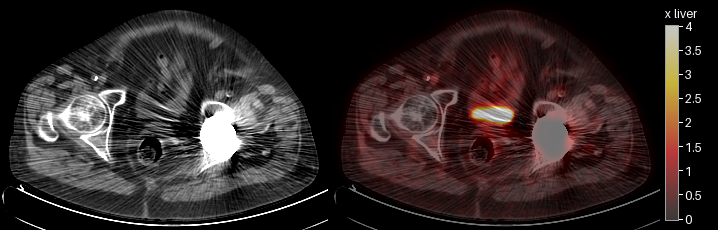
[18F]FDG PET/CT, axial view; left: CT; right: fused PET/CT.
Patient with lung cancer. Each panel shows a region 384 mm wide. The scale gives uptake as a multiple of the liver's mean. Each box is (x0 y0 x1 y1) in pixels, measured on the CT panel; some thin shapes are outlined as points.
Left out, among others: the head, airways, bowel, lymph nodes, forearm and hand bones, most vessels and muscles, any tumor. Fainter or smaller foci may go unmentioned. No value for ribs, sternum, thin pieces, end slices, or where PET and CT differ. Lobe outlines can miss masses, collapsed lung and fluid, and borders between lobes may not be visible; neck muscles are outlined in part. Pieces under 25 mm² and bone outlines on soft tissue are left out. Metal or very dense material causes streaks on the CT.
The slice passes through the pelvis.
Outlined structures:
- Urinary bladder: (169 97 183 114)
- Left femoral artery: (225 91 233 96)
- Right femoral artery: (91 75 96 80)
- Left external iliac or femoral vein: (215 91 224 99)
- Right femoral vein: (98 76 105 84)
- Left gluteus maximus: outline 284,156 290,157 292,163 286,173 278,178 247,184 200,200 169,201 164,197 166,187 199,179 231,176 264,166; mean uptake 0.3 times the liver's
- Right gluteus maximus: (27 142 131 194); mean uptake 0.3 times the liver's
- Left gluteus medius: (275 117 292 150); mean uptake 0.3 times the liver's
- Right gluteus medius: (26 98 39 127); mean uptake 0.4 times the liver's
- Left gluteus minimus: (260 115 269 128)
- Left iliopsoas: (234 93 258 104)
- Right iliopsoas: (73 79 88 90)
- Left hip bone: (199 101 235 171); mean uptake 0.3 times the liver's
- Right hip bone around the acetabulum: outline 109,90 124,90 125,93 123,102 113,111 107,137 109,157 105,160 80,137 102,122 107,109 98,94; mean uptake 0.4 times the liver's
- Left femur: (200 117 239 155); mean uptake 0.1 times the liver's
- Right femur: (39 94 105 140); mean uptake 0.2 times the liver's
Increased uptake in or close to the urinary bladder lies at (140 106 181 124); peak above 4 times the liver's mean, the top of the scale.